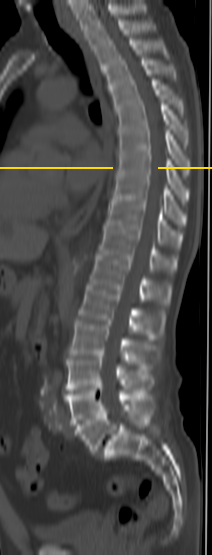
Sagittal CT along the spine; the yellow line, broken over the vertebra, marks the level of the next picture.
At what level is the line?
Level: T8.
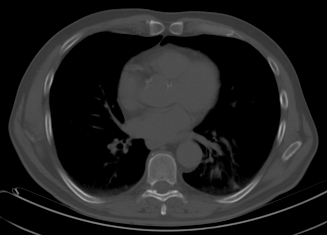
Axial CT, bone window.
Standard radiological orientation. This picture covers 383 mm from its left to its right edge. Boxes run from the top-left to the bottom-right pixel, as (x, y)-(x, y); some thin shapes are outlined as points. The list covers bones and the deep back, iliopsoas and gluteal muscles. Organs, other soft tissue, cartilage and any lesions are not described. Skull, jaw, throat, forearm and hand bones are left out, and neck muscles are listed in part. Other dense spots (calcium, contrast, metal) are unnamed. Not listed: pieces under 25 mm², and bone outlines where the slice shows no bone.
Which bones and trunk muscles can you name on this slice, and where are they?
Part of T7 at (161, 204)-(165, 214). T8 vertebra at (147, 154)-(175, 184) and (138, 190)-(186, 202). Left 4th rib: (228, 31)-(240, 37). Left 5th rib at (268, 59)-(279, 75). The left 6th rib is at (280, 91)-(287, 109). The left 7th rib is at (277, 122)-(284, 144). Left 8th rib: outline (258, 178) (256, 184) (239, 199) (232, 202) (216, 201) (238, 193). Right 5th rib: (60, 35)-(78, 52). Right 6th rib: (44, 72)-(52, 94). Right 7th rib: (45, 113)-(51, 143). Right 8th rib: outline (59, 171) (83, 193) (101, 199) (104, 202) (95, 203) (82, 199) (67, 185). Sternum: (150, 20)-(182, 34). Left scapula at (282, 142)-(300, 159). Left deep back muscles at (168, 200)-(207, 214). Right deep back muscles at (117, 199)-(158, 214).